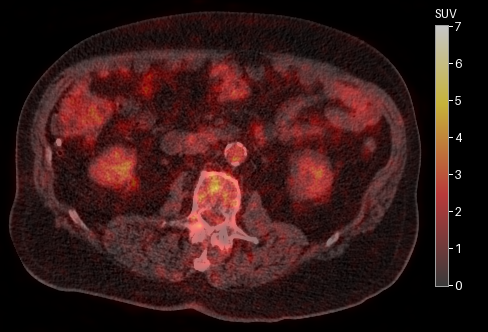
FDG PET/CT, axial slice; PET fused with CT.
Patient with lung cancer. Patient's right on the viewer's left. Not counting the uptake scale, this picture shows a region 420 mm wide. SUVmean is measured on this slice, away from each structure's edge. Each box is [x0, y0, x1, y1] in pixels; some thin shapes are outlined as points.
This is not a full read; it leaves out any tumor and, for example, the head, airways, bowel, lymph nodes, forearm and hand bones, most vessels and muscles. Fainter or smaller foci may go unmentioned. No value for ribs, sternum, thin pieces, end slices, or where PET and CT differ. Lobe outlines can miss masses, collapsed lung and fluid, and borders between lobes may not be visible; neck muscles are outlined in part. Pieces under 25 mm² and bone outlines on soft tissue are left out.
Abdominal level.
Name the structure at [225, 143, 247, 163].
Aorta, SUVmean 2.6.
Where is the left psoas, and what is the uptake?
At [243, 192, 267, 229]; SUVmean 1.1.
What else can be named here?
Left deep back muscles: [212, 238, 290, 286]; SUVmean 1.0
Vertebrae (parts of two levels): outline 203,170 221,172 236,180 239,205 234,213 234,223 248,237 256,238 256,242 232,237 231,245 226,248 222,229 214,228 209,234 205,226 198,226 192,232 187,226 171,223 184,220 191,214 194,190 and [192, 227, 204, 242] and [211, 232, 222, 248] and [194, 252, 208, 269]; SUVmean 2.6
Right ribs: [48, 149, 50, 162] and [69, 210, 85, 226]
Left kidney: [291, 150, 331, 197]; SUVmean 2.2
Right deep back muscles: [111, 229, 194, 279]; SUVmean 0.7
Left rib: [328, 232, 338, 243]
Right psoas: [165, 176, 182, 214]; SUVmean 1.0
Inferior vena cava: [186, 144, 207, 154]
Right kidney: [89, 146, 136, 183]; SUVmean 2.8